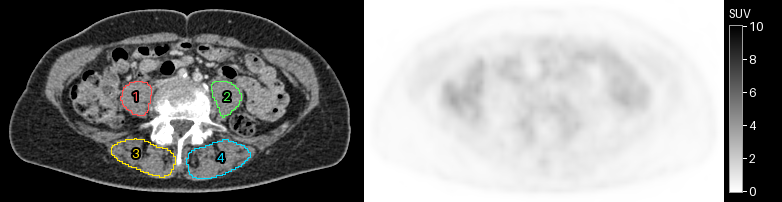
FDG PET/CT, transverse slice; CT on the left, PET in inverted gray scale on the right.
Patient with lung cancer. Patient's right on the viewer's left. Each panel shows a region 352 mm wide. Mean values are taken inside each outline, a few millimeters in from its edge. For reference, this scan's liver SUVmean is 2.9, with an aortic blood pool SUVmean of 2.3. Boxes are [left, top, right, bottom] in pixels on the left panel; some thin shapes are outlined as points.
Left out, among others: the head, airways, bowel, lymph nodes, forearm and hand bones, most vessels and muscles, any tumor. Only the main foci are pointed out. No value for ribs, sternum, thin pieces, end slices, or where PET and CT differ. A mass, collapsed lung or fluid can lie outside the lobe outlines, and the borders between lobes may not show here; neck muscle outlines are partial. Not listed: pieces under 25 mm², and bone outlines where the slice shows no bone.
Abdomen.
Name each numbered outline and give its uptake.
1: right psoas muscle, mean SUV 0.9
2: left psoas muscle, mean SUV 1.0
3: right paraspinal muscles, mean SUV 0.8
4: left paraspinal muscles, mean SUV 0.8
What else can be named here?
Left common iliac artery: [192, 71, 202, 81]
Right common iliac artery: [177, 68, 187, 77]
Vertebrae (parts of two levels): outline 196,93 205,95 208,118 224,130 214,130 205,138 189,134 182,141 181,161 177,163 179,141 194,121 171,118 168,121 171,132 165,130 156,140 152,140 151,126 140,125 159,115 157,104 191,101 and [157, 133, 171, 144] and [192, 135, 202, 143]; mean SUV 1.8